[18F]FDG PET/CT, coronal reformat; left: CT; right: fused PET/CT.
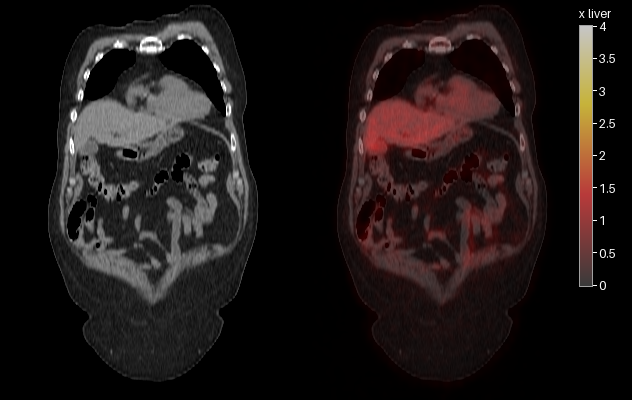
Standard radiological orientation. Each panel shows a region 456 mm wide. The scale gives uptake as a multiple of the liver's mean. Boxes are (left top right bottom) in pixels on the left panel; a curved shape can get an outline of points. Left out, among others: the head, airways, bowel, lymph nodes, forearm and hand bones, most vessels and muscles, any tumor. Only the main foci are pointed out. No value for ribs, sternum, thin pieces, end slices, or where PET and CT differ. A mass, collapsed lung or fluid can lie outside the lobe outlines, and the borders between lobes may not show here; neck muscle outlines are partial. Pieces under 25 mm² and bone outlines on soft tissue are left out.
The plane lies in the front part of the trunk.
Gallbladder, (81 137 97 155), mean uptake 1.1 times the liver's. Liver, (74 100 172 152), mean uptake on this slice 0.9 times the whole liver's mean. Right middle lobe (85 81 113 99): mean uptake 0.1 times the liver's. Left upper lobe, outline 177,41 193,41 195,46 200,47 211,62 222,91 222,99 225,106 224,115 222,109 215,105 214,100 211,99 200,80 195,80 194,77 185,74 184,71 176,71 170,65 165,65 161,58 162,53 172,47 173,44 176,44, mean uptake 0.1 times the liver's. The right upper lobe is at (88 50 135 80), mean uptake 0.1 times the liver's. Stomach (116 125 184 161): mean uptake 0.5 times the liver's. Myocardium: (184 91 210 118). The right atrium is at (127 84 142 99). The left ventricle is at (196 100 202 108). The right ventricle is at (142 75 196 121), mean uptake 0.6 times the liver's. The sternum is at (140 37 161 52). Right ribs: (114 44 118 46) and (96 53 102 61) and (84 72 88 80) and (78 91 82 99) and (71 109 75 121) and (70 137 73 152). The left ribs are at (202 47 207 52) and (214 66 219 71) and (221 81 225 90) and (226 106 230 115) and (231 134 235 146).